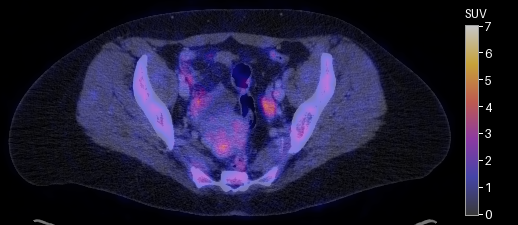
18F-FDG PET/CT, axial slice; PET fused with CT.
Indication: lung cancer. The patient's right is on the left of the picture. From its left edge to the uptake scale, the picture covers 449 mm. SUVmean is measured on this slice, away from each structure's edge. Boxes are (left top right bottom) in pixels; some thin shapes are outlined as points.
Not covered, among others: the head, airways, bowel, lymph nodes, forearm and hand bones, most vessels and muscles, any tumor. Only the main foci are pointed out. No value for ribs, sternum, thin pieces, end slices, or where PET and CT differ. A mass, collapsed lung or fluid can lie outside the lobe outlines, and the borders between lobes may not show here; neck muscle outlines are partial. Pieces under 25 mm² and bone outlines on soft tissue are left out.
The slice passes through the pelvis.
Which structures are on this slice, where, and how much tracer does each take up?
[{"structure": "left external iliac artery", "location": "(275 80 280 86)"}, {"structure": "right external iliac artery", "location": "(178 73 183 82)"}, {"structure": "left external iliac vein", "location": "(274 87 283 100)"}, {"structure": "right external iliac vein", "location": "(178 83 188 97)"}, {"structure": "left gluteus maximus", "location": "outline 368,123 374,124 370,139 329,157 290,182 278,182 281,175 321,143", "uptake": "SUVmean 0.6"}, {"structure": "right gluteus maximus", "location": "outline 84,118 113,127 150,146 185,170 193,181 193,188 181,185 130,154 98,142 87,131", "uptake": "SUVmean 0.7"}, {"structure": "left gluteus medius", "location": "(320 49 382 134)", "uptake": "SUVmean 0.8"}, {"structure": "right gluteus medius", "location": "outline 100,55 110,60 110,88 114,99 153,137 144,137 133,129 104,125 83,116 80,100 87,70", "uptake": "SUVmean 0.8"}, {"structure": "left gluteus minimus", "location": "(326 50 350 111)", "uptake": "SUVmean 0.7"}, {"structure": "right gluteus minimus", "location": "(114 55 145 120)", "uptake": "SUVmean 0.7"}, {"structure": "left iliopsoas", "location": "(281 40 325 103)", "uptake": "SUVmean 0.9"}, {"structure": "right iliopsoas", "location": "(132 41 176 103)", "uptake": "SUVmean 1.0"}, {"structure": "left ilium", "location": "outline 326,52 331,55 333,92 320,110 307,142 296,153 288,153 292,118 298,107 317,89 321,57", "uptake": "SUVmean 1.9"}, {"structure": "right ilium", "location": "(134 57 174 149)", "uptake": "SUVmean 2.0"}, {"structure": "sacrum", "location": "(191 166 277 191)", "uptake": "SUVmean 2.0"}]